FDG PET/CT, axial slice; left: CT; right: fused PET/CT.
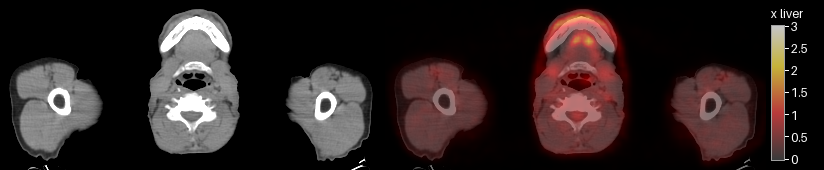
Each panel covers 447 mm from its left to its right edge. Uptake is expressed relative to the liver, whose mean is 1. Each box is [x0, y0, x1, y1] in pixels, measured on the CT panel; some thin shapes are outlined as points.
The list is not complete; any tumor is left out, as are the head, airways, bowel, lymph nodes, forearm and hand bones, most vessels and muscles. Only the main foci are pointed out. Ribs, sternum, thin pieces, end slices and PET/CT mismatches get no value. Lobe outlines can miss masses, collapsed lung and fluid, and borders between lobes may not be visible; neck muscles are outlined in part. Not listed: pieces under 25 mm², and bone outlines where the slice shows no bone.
Level of the middle cervical spine.
| Structure | Location | Uptake |
|---|---|---|
| left humerus | [315, 92, 335, 120] | about 0.2 x liver |
| right humerus | [48, 88, 70, 115] | about 0.2 x liver |
| cervical vertebra | [167, 96, 215, 130] | - |
A focus of increased uptake lies at the level of the middle of the neck, over 4 cm in front of the spine, at [199, 36, 207, 44]; up to 1.9 x liver. There is a focus of increased uptake at the level of the middle of the neck, over 4 cm in front of the spine, near the midline (up to 1.7 x liver), at [169, 14, 207, 28]. A focus of increased uptake lies at the level of the middle of the neck, over 4 cm in front of the spine, near the midline, at [188, 37, 194, 42]; up to 1.7 x liver.